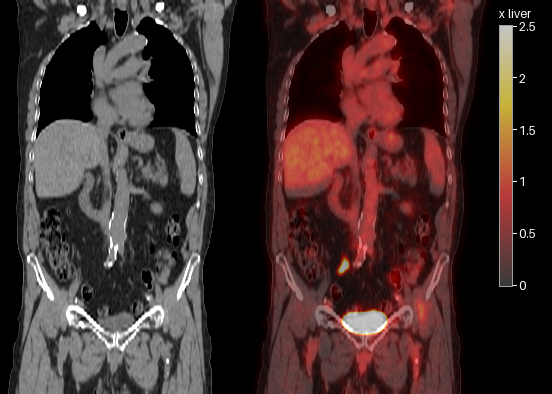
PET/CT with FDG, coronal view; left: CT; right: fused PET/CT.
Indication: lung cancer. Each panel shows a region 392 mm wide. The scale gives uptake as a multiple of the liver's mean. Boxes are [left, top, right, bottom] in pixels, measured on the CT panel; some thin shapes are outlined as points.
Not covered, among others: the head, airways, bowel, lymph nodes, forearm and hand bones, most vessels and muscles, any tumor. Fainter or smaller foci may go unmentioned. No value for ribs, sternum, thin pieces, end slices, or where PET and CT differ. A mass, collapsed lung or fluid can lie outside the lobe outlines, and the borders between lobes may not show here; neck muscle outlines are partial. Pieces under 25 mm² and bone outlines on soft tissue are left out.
The plane lies in the middle of the trunk.
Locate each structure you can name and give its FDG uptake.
[{"structure": "left adrenal gland", "location": "[136, 175, 140, 180]"}, {"structure": "urinary bladder", "location": "[98, 313, 133, 330]", "uptake": "peak above 2.5 times the liver's mean, the top of the scale"}, {"structure": "left kidney", "location": "[150, 203, 163, 215]"}, {"structure": "liver", "location": "[35, 119, 99, 196]", "uptake": "here 1.0 times the whole liver's mean"}, {"structure": "left lower lobe", "location": "[151, 88, 195, 133]", "uptake": "mean uptake 0.2 times the liver's"}, {"structure": "right lower lobe", "location": "[37, 100, 91, 133]", "uptake": "mean uptake 0.3 times the liver's"}, {"structure": "right middle lobe", "location": "[40, 84, 91, 105]", "uptake": "mean uptake 0.2 times the liver's"}, {"structure": "left upper lobe", "location": "[137, 19, 193, 105]", "uptake": "mean uptake 0.2 times the liver's"}, {"structure": "right upper lobe", "location": "[40, 22, 105, 90]", "uptake": "mean uptake 0.1 times the liver's"}, {"structure": "pancreas", "location": "[144, 163, 167, 187]", "uptake": "mean uptake 0.5 times the liver's"}, {"structure": "spleen", "location": "[172, 128, 196, 196]", "uptake": "mean uptake 0.7 times the liver's"}, {"structure": "stomach", "location": "[129, 134, 153, 152]", "uptake": "mean uptake 0.7 times the liver's"}, {"structure": "myocardium", "location": "outline 145,100 146,103 151,103 153,106 151,121 149,124 143,124 142,127 135,127 134,124 129,124 129,122 139,122 140,119 144,118 145,106 143,103"}, {"structure": "left atrium", "location": "[111, 84, 142, 121]", "uptake": "mean uptake 0.8 times the liver's"}, {"structure": "right atrium", "location": "[92, 97, 116, 121]", "uptake": "mean uptake 0.8 times the liver's"}, {"structure": "left ventricle", "location": "[131, 106, 144, 121]"}, {"structure": "aorta", "location": "[109, 159, 129, 243] and [106, 34, 146, 68]", "uptake": "mean uptake 0.8 times the liver's"}, {"structure": "left common iliac artery", "location": "[117, 244, 123, 252]"}, {"structure": "left iliac or femoral artery", "location": "[145, 294, 152, 299]"}, {"structure": "right common iliac artery", "location": "[104, 244, 116, 265]"}, {"structure": "right external iliac or femoral artery", "location": "[75, 297, 77, 302]"}, {"structure": "left external iliac or femoral vein", "location": "[149, 300, 153, 305]"}, {"structure": "right external iliac or femoral vein", "location": "[76, 300, 83, 309]"}, {"structure": "inferior vena cava", "location": "[97, 119, 113, 183] and [98, 188, 109, 243]"}, {"structure": "portal and splenic vein", "location": "[142, 163, 152, 171]"}, {"structure": "pulmonary artery", "location": "[111, 59, 140, 80]", "uptake": "mean uptake 0.8 times the liver's"}, {"structure": "left gluteus minimus", "location": "[191, 272, 196, 280]"}, {"structure": "right gluteus minimus", "location": "[31, 272, 35, 290]"}, {"structure": "left iliopsoas", "location": "[155, 269, 185, 337]", "uptake": "mean uptake 0.5 times the liver's"}, {"structure": "right iliopsoas", "location": "[40, 275, 72, 337]", "uptake": "mean uptake 0.3 times the liver's"}, {"structure": "left acetabulum and pubic bone", "location": "outline 153,306 160,306 160,309 163,310 163,318 160,324 152,324 151,327 139,327 131,340 127,341 124,349 118,349 116,341 119,331 127,331 145,313 149,313", "uptake": "mean uptake 0.6 times the liver's"}, {"structure": "left ilium", "location": "outline 191,256 199,256 199,262 194,266 190,280 185,285 184,290 181,291 178,299 178,291 183,284 183,278", "uptake": "mean uptake 0.4 times the liver's"}, {"structure": "right acetabulum and pubic bone", "location": "outline 68,306 79,306 79,309 89,316 91,322 96,322 104,331 109,331 109,334 113,335 114,346 109,349 91,327 76,327 75,324 70,324 66,315", "uptake": "mean uptake 0.4 times the liver's"}, {"structure": "right ilium", "location": "outline 29,253 36,256 36,262 53,299 49,299 46,291 38,284 36,272 27,262"}, {"structure": "left clavicle", "location": "[156, 3, 163, 12]"}, {"structure": "right clavicle", "location": "[77, 6, 85, 15]"}, {"structure": "right ribs", "location": "[78, 22, 87, 27] and [61, 34, 68, 43] and [41, 69, 44, 74] and [37, 81, 40, 87] and [35, 97, 39, 105] and [35, 109, 39, 121] and [32, 131, 35, 143] and [29, 153, 33, 158] and [29, 172, 31, 180]"}, {"structure": "left ribs", "location": "[156, 19, 167, 27] and [174, 34, 182, 43] and [186, 50, 190, 55] and [191, 63, 195, 68] and [194, 75, 198, 83] and [194, 91, 198, 99] and [194, 106, 198, 115] and [196, 125, 199, 133] and [198, 147, 201, 158] and [200, 175, 201, 183]"}]
There is also increased uptake at [90, 260, 99, 271] (peak above 2.5 times the liver's mean, the top of the scale), outside the named organs.